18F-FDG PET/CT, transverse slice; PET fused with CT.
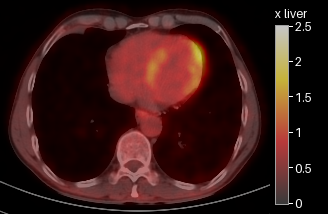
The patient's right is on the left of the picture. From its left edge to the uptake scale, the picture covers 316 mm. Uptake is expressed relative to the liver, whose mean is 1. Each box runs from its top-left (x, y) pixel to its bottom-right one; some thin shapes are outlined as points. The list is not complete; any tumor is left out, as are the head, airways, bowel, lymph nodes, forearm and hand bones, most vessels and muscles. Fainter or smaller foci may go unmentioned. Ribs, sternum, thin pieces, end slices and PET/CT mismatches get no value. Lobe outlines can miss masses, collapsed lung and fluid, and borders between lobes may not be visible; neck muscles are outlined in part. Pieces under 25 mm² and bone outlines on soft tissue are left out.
Chest.
[{"structure": "left lower lobe", "location": "(153, 80) to (240, 183)", "uptake": "mean uptake 0.2 times the liver's"}, {"structure": "right lower lobe", "location": "(33, 36) to (135, 181)", "uptake": "mean uptake 0.1 times the liver's"}, {"structure": "right middle lobe", "location": "(85, 28) to (124, 56)"}, {"structure": "left upper lobe", "location": "outline (189, 24) (203, 25) (221, 38) (228, 48) (238, 79) (202, 88) (210, 72) (207, 50) (202, 43) (199, 44) (185, 33) (173, 29)", "uptake": "mean uptake 0.1 times the liver's"}, {"structure": "myocardium", "location": "outline (178, 38) (190, 39) (200, 48) (204, 69) (194, 94) (185, 102) (168, 107) (160, 101) (179, 97) (195, 80) (199, 62) (194, 49) (184, 43) (177, 45) (149, 78) (146, 88) (142, 78) (164, 48)"}, {"structure": "left atrium", "location": "(145, 91) to (157, 101)"}, {"structure": "right atrium", "location": "(105, 54) to (142, 102)", "uptake": "mean uptake 0.7 times the liver's"}, {"structure": "left ventricle", "location": "(147, 44) to (198, 100)", "uptake": "mean uptake 0.8 times the liver's"}, {"structure": "right ventricle", "location": "(116, 33) to (177, 77)", "uptake": "mean uptake 0.7 times the liver's"}, {"structure": "aorta", "location": "(140, 115) to (162, 136)", "uptake": "mean uptake 0.6 times the liver's"}, {"structure": "inferior vena cava", "location": "(109, 90) to (117, 101)"}, {"structure": "left deep back muscles", "location": "(138, 181) to (178, 198)", "uptake": "mean uptake 0.4 times the liver's"}, {"structure": "right deep back muscles", "location": "(95, 179) to (130, 197)", "uptake": "mean uptake 0.3 times the liver's"}, {"structure": "sternum", "location": "(132, 24) to (138, 27)"}, {"structure": "vertebrae (parts of two levels)", "location": "(109, 132) to (157, 184) and (132, 185) to (137, 196)", "uptake": "mean uptake 0.6 times the liver's"}, {"structure": "right ribs", "location": "(42, 35) to (57, 55) and (28, 74) to (34, 92) and (27, 107) to (32, 126) and (32, 136) to (38, 158) and (43, 166) to (57, 182) and (77, 179) to (97, 186)"}, {"structure": "left ribs", "location": "(220, 31) to (229, 46) and (238, 72) to (246, 92) and (241, 107) to (246, 125) and (234, 137) to (241, 157) and (205, 169) to (226, 188) and (173, 181) to (193, 188)"}]